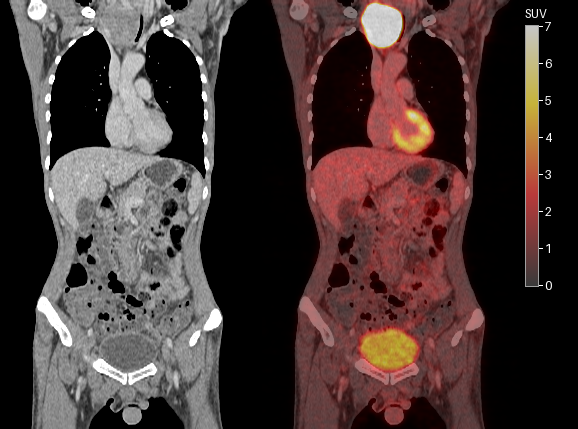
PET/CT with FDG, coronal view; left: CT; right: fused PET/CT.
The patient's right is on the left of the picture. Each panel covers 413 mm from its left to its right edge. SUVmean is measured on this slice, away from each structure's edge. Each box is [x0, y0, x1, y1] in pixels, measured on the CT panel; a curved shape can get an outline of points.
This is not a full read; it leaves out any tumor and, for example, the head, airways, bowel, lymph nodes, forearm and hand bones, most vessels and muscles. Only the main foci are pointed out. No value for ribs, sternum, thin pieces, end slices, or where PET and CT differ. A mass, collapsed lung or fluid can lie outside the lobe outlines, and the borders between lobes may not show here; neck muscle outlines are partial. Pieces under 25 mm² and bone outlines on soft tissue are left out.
The plane lies in the middle of the trunk.
Structures:
- Bladder: [101, 335, 155, 370]; SUV up to 5.4 here
- Gallbladder: [75, 199, 95, 224]; mean SUV 1.1
- Liver: [51, 146, 155, 228]; mean SUV 1.9
- Lower lobe of the left lung: [158, 120, 204, 175]; mean SUV 0.2
- Lower lobe of the right lung: [49, 116, 108, 168]; mean SUV 0.2
- Middle lobe of the right lung: [50, 96, 108, 132]; mean SUV 0.3
- Upper lobe of the left lung: [146, 32, 202, 126]; mean SUV 0.3
- Upper lobe of the right lung: [51, 32, 109, 100]; mean SUV 0.3
- Pancreas: [116, 180, 145, 214]; mean SUV 1.6
- Spleen: [188, 172, 201, 207]; mean SUV 1.7
- Stomach with its contents: [141, 157, 181, 190]; mean SUV 1.1
- Left lobe of the thyroid: [143, 0, 148, 20]
- Heart muscle: outline 145,109 154,109 162,112 172,127 172,138 161,151 155,151 154,153 142,151 132,140 132,127 136,129 139,140 149,148 160,146 167,140 167,127 161,118; mean SUV 3.5
- Right atrium: [104, 101, 131, 145]; mean SUV 1.6
- Left ventricle: [132, 111, 166, 147]; mean SUV 3.3
- Aorta: [118, 54, 144, 115]; mean SUV 1.6
- Left external iliac or femoral artery: [165, 337, 171, 347]
- Left femoral artery: [173, 371, 178, 381]
- Right external iliac artery: [88, 328, 91, 334]
- Left external iliac or femoral vein: [162, 343, 169, 362]
- Left femoral vein: [165, 365, 172, 379]
- Right external iliac vein: [88, 333, 95, 346]
- Portal or splenic vein: [125, 199, 140, 205] and [104, 172, 110, 177]
- Pulmonary artery: [134, 79, 150, 98]; mean SUV 1.8
- Right gluteus minimus: [43, 320, 50, 338]
- Left iliopsoas muscle: [173, 318, 205, 381]; mean SUV 0.8
- Right iliopsoas muscle: [60, 315, 87, 359] and [59, 362, 77, 383]; mean SUV 0.9
- Left pubis: [128, 363, 156, 385]; mean SUV 1.5
- Left iliac bone: [203, 309, 220, 331]; mean SUV 1.2
- Left pelvic bone: [189, 330, 199, 346]
- Right iliac bone: outline 41,296 46,298 65,326 70,335 70,346 63,344 59,332 50,323 45,313 42,310 38,310 38,298; mean SUV 1.0
- Right pubis: [91, 358, 125, 383]; mean SUV 1.6
- Right superior pubic ramus: [83, 354, 89, 361]
- Left clavicle: [161, 15, 172, 25]; mean SUV 0.5
- Right clavicle: [82, 7, 94, 18]; mean SUV 0.3
- Right humerus: [28, 0, 45, 20]; mean SUV 0.6
- Right ribs: [83, 28, 92, 35] and [69, 39, 74, 46] and [55, 56, 59, 63] and [49, 75, 54, 83] and [45, 94, 50, 102] and [45, 111, 49, 121] and [47, 131, 50, 141] and [45, 155, 49, 168] and [49, 187, 52, 199]
- Left ribs: [163, 30, 172, 36] and [182, 41, 189, 46] and [196, 56, 201, 65] and [200, 75, 205, 81] and [201, 92, 206, 100] and [204, 111, 207, 119] and [202, 133, 206, 143] and [204, 157, 208, 168] and [203, 185, 207, 198]
An area of increased uptake lies in the chest, near the midline, covering [98, 0, 141, 50]; peak above the display maximum of SUV 7.